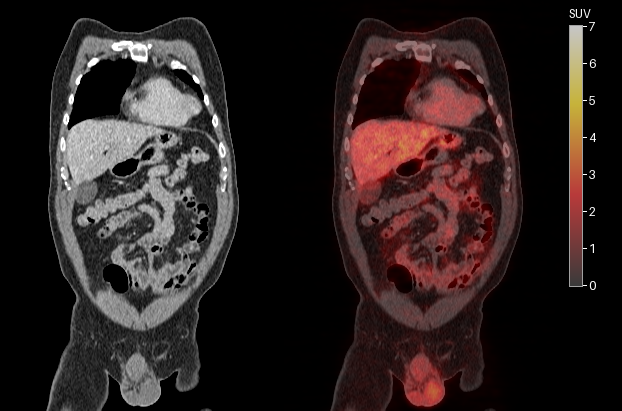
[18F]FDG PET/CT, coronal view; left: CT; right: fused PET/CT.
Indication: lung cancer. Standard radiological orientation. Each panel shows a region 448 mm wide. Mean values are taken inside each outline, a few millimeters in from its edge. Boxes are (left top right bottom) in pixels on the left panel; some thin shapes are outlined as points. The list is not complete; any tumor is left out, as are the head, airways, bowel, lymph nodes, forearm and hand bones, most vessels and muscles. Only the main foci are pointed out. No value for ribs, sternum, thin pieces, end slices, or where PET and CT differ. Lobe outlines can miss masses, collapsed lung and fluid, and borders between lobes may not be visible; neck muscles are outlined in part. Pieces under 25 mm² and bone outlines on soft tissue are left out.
The plane lies in the front part of the trunk.
Gallbladder (76 180 96 204): mean SUV 1.4, below the liver. The liver is at (66 120 162 185), mean SUV 2.6. Middle lobe of the right lung (68 84 124 127): mean SUV 0.4, well below the liver. Upper lobe of the left lung at outline 175,71 184,71 192,82 198,86 201,97 199,97 196,89 188,83 180,80 175,74. The upper lobe of the right lung is at (81 62 135 87), mean SUV 0.5, well below the liver. Stomach with its contents outline 163,131 170,131 176,135 177,140 175,144 163,148 165,157 162,160 154,164 141,164 133,174 125,177 119,177 110,172 111,167 116,163 135,156 146,145 153,142 154,135: mean SUV 1.3, below the liver. Heart muscle, (178 96 200 115), mean SUV 1.4, below the liver. Right ventricle (131 77 188 127): mean SUV 1.4, below the liver. Portal or splenic vein at (105 145 108 147). The sternum is at (129 43 146 61). Right ribs: (89 58 99 67) and (76 75 81 85) and (70 96 72 104) and (64 114 67 125) and (61 137 64 149). The left ribs are at (175 62 184 68) and (192 77 198 83) and (203 96 207 104) and (212 116 217 127) and (219 143 224 157).